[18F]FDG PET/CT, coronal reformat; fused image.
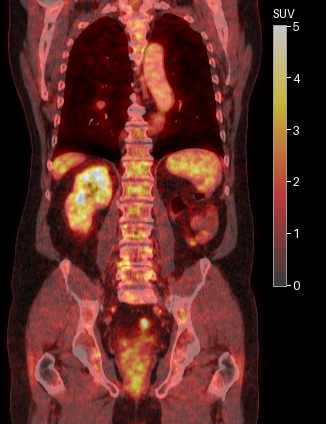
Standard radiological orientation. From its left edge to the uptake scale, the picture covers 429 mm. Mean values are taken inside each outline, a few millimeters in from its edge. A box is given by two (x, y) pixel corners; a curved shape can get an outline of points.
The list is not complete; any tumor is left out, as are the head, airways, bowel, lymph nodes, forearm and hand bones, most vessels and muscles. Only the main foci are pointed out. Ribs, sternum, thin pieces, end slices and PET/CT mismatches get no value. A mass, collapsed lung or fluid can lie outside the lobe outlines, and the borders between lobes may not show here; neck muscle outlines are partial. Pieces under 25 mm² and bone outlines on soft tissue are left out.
The plane lies in the back part of the trunk.
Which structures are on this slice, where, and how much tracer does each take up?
Right kidney, (65, 167)-(111, 230), SUVmean 3.7. Liver (53, 154)-(83, 179): SUVmean 2.8. The left lower lobe is at (152, 36)-(222, 162), SUVmean 0.6. Right lower lobe (52, 68)-(131, 166): SUVmean 0.6. Left upper lobe (152, 13)-(200, 40) and (202, 51)-(208, 68): SUVmean 0.8. Right upper lobe (68, 17)-(128, 74): SUVmean 0.7. The spleen is at (165, 148)-(221, 192), SUVmean 2.6. Aorta (143, 43)-(171, 110) and (154, 116)-(163, 127): SUVmean 2.2. Left gluteus medius (197, 266)-(240, 350): SUVmean 1.0. The right gluteus medius is at (29, 268)-(67, 355), SUVmean 1.0. Left gluteus minimus, (195, 321)-(210, 348), SUVmean 1.0. Right gluteus minimus outline (73, 306) (77, 311) (77, 325) (74, 335) (66, 350) (56, 352) (65, 340) (70, 310): SUVmean 1.3. Left psoas, (154, 191)-(173, 269), SUVmean 1.0. The left iliopsoas is at (174, 272)-(196, 292), SUVmean 1.2. Right psoas, (98, 191)-(117, 267), SUVmean 0.9. Right iliopsoas, (71, 268)-(99, 297), SUVmean 1.0. Left ilium, acetabulum and ischium, outline (203, 257) (208, 259) (210, 265) (203, 284) (189, 304) (189, 322) (194, 330) (199, 348) (191, 358) (191, 361) (183, 368) (181, 378) (177, 384) (172, 385) (164, 397) (160, 399) (155, 395) (155, 388) (166, 378) (169, 372) (171, 351) (178, 331) (178, 323) (172, 312) (172, 302) (175, 295) (187, 296) (197, 286) (200, 279) (199, 261), SUVmean 1.6. The right ilium, acetabulum and ischium are at outline (63, 259) (69, 261) (72, 288) (82, 298) (97, 302) (98, 310) (92, 323) (92, 333) (99, 349) (102, 372) (105, 378) (116, 386) (116, 397) (110, 395) (109, 390) (95, 380) (89, 372) (89, 368) (82, 363) (72, 350) (72, 341) (78, 329) (80, 310) (75, 298) (67, 290) (65, 278) (59, 265), SUVmean 1.5. The sacrum is at (117, 287)-(157, 303) and (164, 295)-(170, 309), SUVmean 2.0. Left femur, (208, 353)-(238, 400), SUVmean 1.0. Right femur, (35, 353)-(63, 395), SUVmean 0.8. Right humerus (37, 0)-(62, 7): SUVmean 0.8. Left scapula, outline (205, 0) (220, 0) (222, 16) (227, 30) (225, 45) (227, 59) (215, 27) (213, 13) and (226, 62)-(229, 83), SUVmean 1.6. Right scapula outline (57, 4) (62, 5) (53, 24) (45, 58) (43, 82) (47, 97) (42, 98) (38, 49) (45, 25) (45, 8) (56, 6): SUVmean 1.4. Vertebrae (parts of 16 levels) (118, 0)-(126, 1) and (114, 0)-(156, 18) and (125, 17)-(147, 31) and (129, 32)-(146, 44) and (129, 43)-(146, 57) and (129, 56)-(142, 68) and (129, 96)-(135, 100) and (129, 103)-(142, 110) and (128, 111)-(146, 125) and (126, 128)-(149, 142) and (122, 144)-(150, 158) and (122, 163)-(152, 179) and (120, 182)-(152, 200) and (118, 203)-(152, 220) and (118, 223)-(151, 243) and (119, 246)-(151, 264) and (115, 266)-(155, 284): SUVmean 2.5. Right ribs at (103, 4)-(114, 12) and (120, 17)-(124, 23) and (78, 23)-(88, 27) and (68, 39)-(71, 44) and (63, 53)-(67, 57) and (60, 64)-(65, 72) and (58, 81)-(64, 91) and (57, 98)-(62, 108) and (54, 114)-(59, 127) and (52, 137)-(55, 145) and (47, 161)-(51, 170) and (45, 189)-(48, 198). Left ribs: (156, 2)-(168, 8) and (147, 15)-(152, 22) and (184, 15)-(193, 22) and (201, 32)-(206, 38) and (207, 45)-(211, 52) and (209, 58)-(214, 67) and (211, 75)-(217, 83) and (214, 92)-(220, 102) and (216, 111)-(221, 123) and (220, 131)-(224, 142) and (223, 156)-(228, 166) and (225, 186)-(228, 194).
Increased uptake in or close to the right kidney lies at (75, 189)-(84, 203), (83, 174)-(88, 181) and (91, 167)-(105, 190); brightest of these: peak above SUV 5, the top of the scale.
Further areas of uptake in the abdomen or pelvis: (142, 321)-(146, 325); peak above SUV 5, the top of the scale.